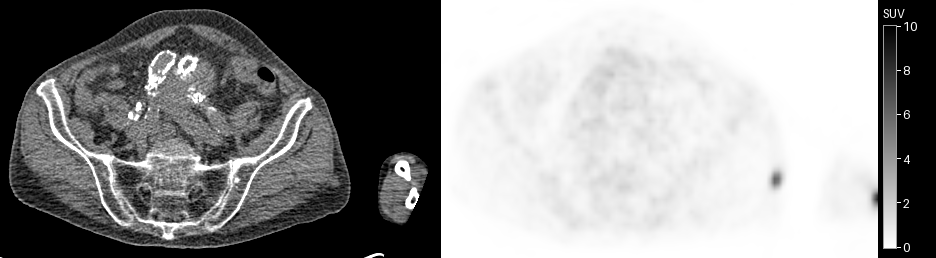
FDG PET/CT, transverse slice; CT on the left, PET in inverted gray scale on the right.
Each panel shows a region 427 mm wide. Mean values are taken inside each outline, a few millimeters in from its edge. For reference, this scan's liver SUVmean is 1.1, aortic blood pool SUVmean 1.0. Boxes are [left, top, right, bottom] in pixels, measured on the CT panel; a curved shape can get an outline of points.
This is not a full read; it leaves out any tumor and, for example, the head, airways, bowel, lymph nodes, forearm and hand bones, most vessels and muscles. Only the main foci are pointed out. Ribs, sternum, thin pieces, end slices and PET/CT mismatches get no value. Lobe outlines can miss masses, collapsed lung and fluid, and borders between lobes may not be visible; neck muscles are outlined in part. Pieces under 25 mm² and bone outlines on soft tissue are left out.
Pelvis.
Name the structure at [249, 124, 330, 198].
Left gluteus medius, SUVmean 0.3.
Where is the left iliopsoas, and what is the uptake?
Outline 291,95 298,98 285,113 272,143 258,154 245,154 243,147 279,114 283,102 and [231, 102, 259, 135]; SUVmean 0.5.
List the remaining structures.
Right deep back muscles: [140, 224, 158, 232]
Right gluteus minimus: outline 39,101 44,105 51,129 65,148 52,141 43,131 35,104
Right gluteus maximus: outline 43,182 56,182 87,196 101,210 104,220 92,220 55,197; SUVmean 0.4
Right iliacus: outline 65,104 71,114 84,121 94,138 104,142 107,148 102,151 88,148 74,135 66,121; SUVmean 0.4
Sacrum: [109, 150, 231, 238]; SUVmean 0.9
Left gluteus minimus: outline 308,112 315,113 318,120 301,148 278,163 268,164 293,144 300,122; SUVmean 0.5
Left iliac vein: [182, 113, 224, 146]; SUVmean 0.9, below the liver
Left gluteus maximus: [231, 190, 307, 228]; SUVmean 0.5
Left iliac artery: [174, 87, 207, 120] and [208, 107, 231, 135]; SUVmean 0.9, below the liver
Right ilium: outline 48,79 53,79 70,131 91,152 110,156 108,164 118,190 125,225 114,220 103,206 86,159 63,143 52,129 48,105 37,92 39,85; SUVmean 0.8
Right psoas: [103, 96, 127, 129]; SUVmean 0.3
Right gluteus medius: [22, 115, 93, 191]; SUVmean 0.4
Left ilium: outline 306,98 312,106 299,121 290,146 255,173 238,211 218,228 209,229 208,226 214,225 214,216 228,192 232,161 251,158 267,149 279,134 291,107; SUVmean 0.8
Right iliac artery: [145, 52, 175, 97] and [126, 102, 145, 124]; SUVmean 1.3, above the liver
Right iliac vein: [126, 122, 144, 141]; SUVmean 1.0, similar to the liver
A focus of increased uptake lies at the level of the pelvis, 26 cm left of the midline, at [432, 192, 436, 205]; peak SUV 8.4 in this picture.
There is increased uptake outside the named organs at [331, 174, 338, 185] (peak SUV 5.9 in this picture).